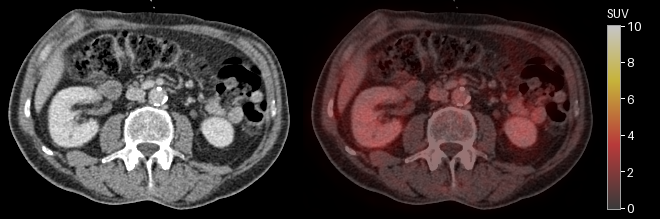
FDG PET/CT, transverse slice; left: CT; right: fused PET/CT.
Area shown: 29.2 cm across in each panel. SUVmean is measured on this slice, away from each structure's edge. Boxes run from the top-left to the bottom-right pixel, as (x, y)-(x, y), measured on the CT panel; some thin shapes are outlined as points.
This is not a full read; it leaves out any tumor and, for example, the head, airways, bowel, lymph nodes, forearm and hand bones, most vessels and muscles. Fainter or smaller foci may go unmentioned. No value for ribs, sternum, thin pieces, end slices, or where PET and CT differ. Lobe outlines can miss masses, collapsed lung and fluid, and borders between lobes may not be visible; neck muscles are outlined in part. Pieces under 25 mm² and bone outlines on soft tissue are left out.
The slice passes through the abdomen.
Structures:
- Left kidney: (201, 118)-(233, 146); SUVmean 2.0
- Right kidney: (49, 86)-(100, 146); SUVmean 1.9
- Liver: (35, 52)-(63, 111); SUVmean 1.6
- Aorta: (149, 87)-(166, 105); SUVmean 1.7
- Inferior vena cava: (126, 86)-(145, 100)
- Left deep back muscles: (155, 163)-(214, 199); SUVmean 0.8
- Right deep back muscles: (81, 163)-(145, 197); SUVmean 0.7
- Left psoas: (173, 114)-(191, 151); SUVmean 0.8
- Right psoas: (100, 115)-(120, 150); SUVmean 0.9
- Vertebra: (103, 107)-(184, 170) and (147, 160)-(151, 176); SUVmean 0.9
- Right ribs: (26, 100)-(29, 116) and (43, 146)-(51, 153)